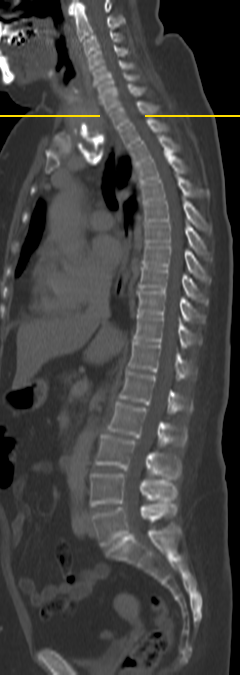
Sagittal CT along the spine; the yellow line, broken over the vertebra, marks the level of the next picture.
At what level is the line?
Level: T1.
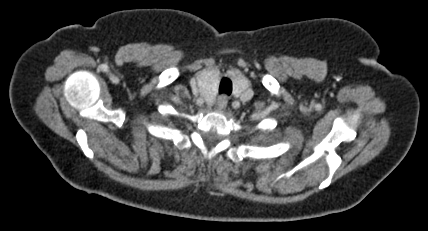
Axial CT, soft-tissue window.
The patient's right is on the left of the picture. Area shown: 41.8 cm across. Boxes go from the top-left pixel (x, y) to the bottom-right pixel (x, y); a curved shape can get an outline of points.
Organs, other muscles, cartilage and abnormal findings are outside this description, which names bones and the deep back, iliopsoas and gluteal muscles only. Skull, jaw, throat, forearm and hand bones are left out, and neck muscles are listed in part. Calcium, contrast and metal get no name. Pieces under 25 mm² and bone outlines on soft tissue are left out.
T1: (198, 113) to (229, 134) and (194, 139) to (228, 158). Part of T2 at (174, 136) to (189, 149) and (227, 148) to (242, 161) and (190, 133) to (200, 140) and (220, 141) to (229, 144). The left rib 1 is at (259, 119) to (276, 128). The left rib 2 is at (237, 143) to (288, 158). The right rib 1 is at (159, 106) to (178, 113). Right rib 2 at (148, 126) to (183, 138). The left clavicle is at (262, 75) to (279, 93). Right clavicle: (157, 68) to (178, 87). Left humerus: (345, 112) to (359, 130). Right humerus: (64, 71) to (100, 110). Left scapula: outline (339, 117) (353, 127) (355, 135) (336, 147) (341, 162) (328, 185) (319, 187) (328, 174) (328, 167) (320, 158) (285, 178) (286, 173) (314, 153) (314, 145) (329, 133) (334, 120). Right scapula at (79, 98) to (124, 125) and (76, 130) to (92, 157). Left paraspinal muscles at (209, 156) to (239, 184). The right paraspinal muscles are at (172, 148) to (201, 176).